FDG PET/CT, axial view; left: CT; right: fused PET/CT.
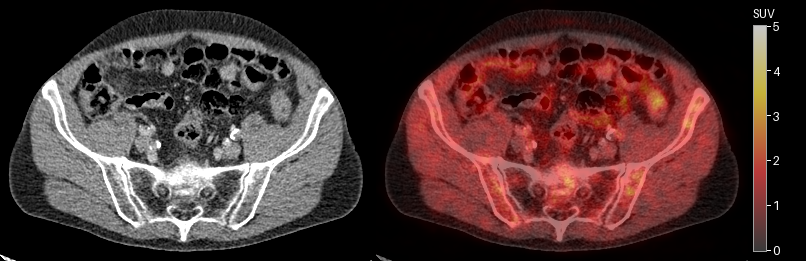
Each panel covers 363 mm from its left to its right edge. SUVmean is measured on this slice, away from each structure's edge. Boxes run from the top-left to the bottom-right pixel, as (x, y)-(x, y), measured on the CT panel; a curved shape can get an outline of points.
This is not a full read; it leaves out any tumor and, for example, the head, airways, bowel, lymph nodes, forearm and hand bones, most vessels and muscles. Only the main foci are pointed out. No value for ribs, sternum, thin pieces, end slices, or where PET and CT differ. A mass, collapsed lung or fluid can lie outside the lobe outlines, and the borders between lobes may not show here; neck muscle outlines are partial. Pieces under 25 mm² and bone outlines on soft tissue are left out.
Pelvic level.
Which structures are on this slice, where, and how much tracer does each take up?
| Structure | Location | Uptake |
|---|---|---|
| left iliac artery | (231, 129)-(239, 137) | - |
| right iliac artery | (139, 126)-(152, 134) | - |
| left iliac vein | (223, 143)-(241, 157) | - |
| right iliac vein | (136, 135)-(150, 150) | - |
| left paraspinal muscles | (193, 223)-(221, 238) | mean SUV 1.0 |
| right paraspinal muscles | (147, 222)-(176, 238) | mean SUV 0.8 |
| left gluteus maximus | outline (311, 186) (318, 186) (319, 198) (303, 213) (258, 233) (237, 234) (265, 209) (286, 202) | mean SUV 1.0 |
| right gluteus maximus | outline (48, 179) (58, 180) (98, 200) (130, 231) (113, 230) (53, 204) (43, 191) (43, 182) | mean SUV 1.1 |
| left gluteus medius | outline (330, 117) (338, 118) (341, 131) (332, 168) (263, 204) (263, 195) (274, 175) (319, 142) | mean SUV 1.3 |
| right gluteus medius | outline (34, 117) (41, 118) (65, 151) (99, 175) (104, 194) (94, 193) (72, 179) (48, 173) (39, 167) (31, 144) (31, 120) | mean SUV 1.3 |
| right gluteus minimus | outline (43, 103) (52, 111) (56, 130) (79, 154) (60, 144) (53, 136) (43, 114) | - |
| left iliopsoas muscle | (240, 95)-(313, 159) | mean SUV 1.3 |
| right iliopsoas muscle | (65, 102)-(135, 154) | mean SUV 1.2 |
| left iliac bone | outline (320, 88) (329, 91) (332, 102) (319, 118) (309, 144) (285, 157) (270, 171) (252, 218) (236, 228) (230, 227) (231, 215) (242, 199) (248, 165) (270, 160) (302, 136) | mean SUV 1.8 |
| right iliac bone | outline (50, 80) (56, 83) (65, 119) (79, 141) (108, 157) (122, 158) (121, 170) (126, 175) (129, 196) (139, 214) (136, 227) (117, 211) (103, 179) (102, 168) (92, 157) (74, 147) (57, 128) (53, 106) (42, 93) (43, 86) | mean SUV 1.7 |
| sacrum | (123, 160)-(247, 238) | mean SUV 1.3 |